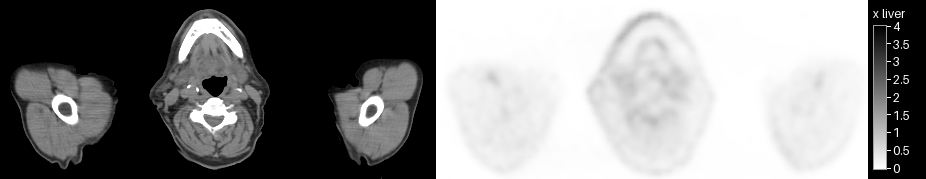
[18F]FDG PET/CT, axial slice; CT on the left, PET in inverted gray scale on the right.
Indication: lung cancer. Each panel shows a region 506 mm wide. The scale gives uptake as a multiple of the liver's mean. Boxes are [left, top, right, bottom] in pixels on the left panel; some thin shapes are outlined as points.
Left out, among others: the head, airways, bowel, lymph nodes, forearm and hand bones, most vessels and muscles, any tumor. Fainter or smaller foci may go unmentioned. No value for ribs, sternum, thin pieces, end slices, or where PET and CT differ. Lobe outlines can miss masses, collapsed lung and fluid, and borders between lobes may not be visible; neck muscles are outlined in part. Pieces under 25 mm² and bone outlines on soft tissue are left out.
Level of the middle cervical spine.
Anatomy and uptake:
- Left humerus: [360, 95, 383, 125]; mean uptake 0.3 times the liver's
- Right humerus: [52, 94, 76, 123]; mean uptake 0.4 times the liver's
- Cervical vertebrae (parts of two levels): [207, 98, 220, 106] and [190, 103, 236, 133]